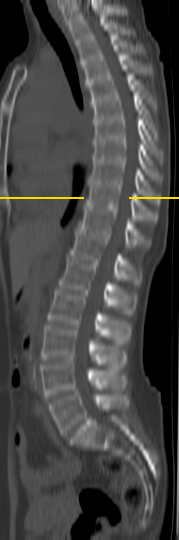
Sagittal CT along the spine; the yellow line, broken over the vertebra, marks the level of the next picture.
The line crosses the T10 vertebral body.
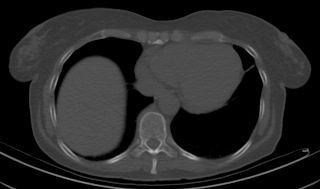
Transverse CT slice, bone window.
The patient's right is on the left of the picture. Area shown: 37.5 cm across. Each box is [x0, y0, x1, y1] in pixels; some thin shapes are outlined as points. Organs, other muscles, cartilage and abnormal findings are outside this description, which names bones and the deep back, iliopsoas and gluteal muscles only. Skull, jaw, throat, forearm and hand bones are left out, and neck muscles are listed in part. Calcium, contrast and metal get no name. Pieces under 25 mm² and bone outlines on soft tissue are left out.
[{"structure": "part of T9", "location": "[151, 158, 156, 173]"}, {"structure": "T10 vertebra", "location": "[131, 112, 176, 156]"}, {"structure": "left 6th rib", "location": "[246, 46, 258, 58]"}, {"structure": "left 7th rib", "location": "[259, 70, 266, 85]"}, {"structure": "left 8th rib", "location": "[259, 100, 263, 119]"}, {"structure": "left 9th rib", "location": "[226, 141, 250, 162]"}, {"structure": "left 10th rib", "location": "[167, 137, 199, 160]"}, {"structure": "right 6th rib", "location": "[60, 50, 71, 64]"}, {"structure": "right 7th rib", "location": "[49, 75, 57, 91]"}, {"structure": "right 8th rib", "location": "[50, 104, 56, 125]"}, {"structure": "right 9th rib", "location": "[58, 141, 80, 162]"}, {"structure": "right 10th rib", "location": "[106, 149, 130, 163] and [135, 139, 139, 144]"}, {"structure": "sternum", "location": "[148, 35, 166, 43]"}, {"structure": "left deep back muscles", "location": "[158, 155, 198, 171]"}, {"structure": "right deep back muscles", "location": "[118, 155, 150, 169]"}]